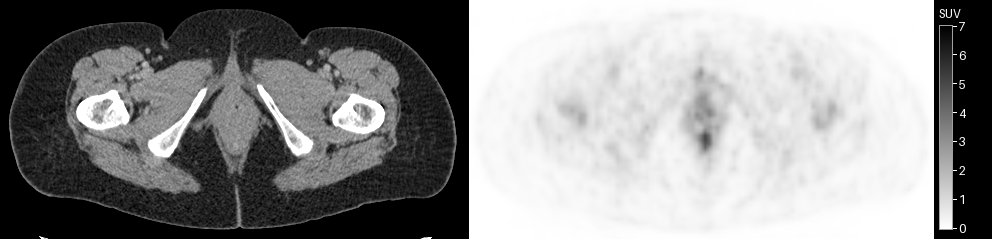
PET/CT with FDG, axial slice; left: CT; right: PET, darker meaning more uptake.
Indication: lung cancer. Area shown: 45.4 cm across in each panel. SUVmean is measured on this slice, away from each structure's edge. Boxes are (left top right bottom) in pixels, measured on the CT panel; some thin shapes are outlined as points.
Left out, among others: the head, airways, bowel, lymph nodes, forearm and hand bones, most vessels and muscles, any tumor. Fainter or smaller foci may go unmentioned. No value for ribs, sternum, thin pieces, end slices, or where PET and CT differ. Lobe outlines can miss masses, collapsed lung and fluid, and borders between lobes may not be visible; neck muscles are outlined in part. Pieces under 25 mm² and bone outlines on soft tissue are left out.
Pelvis.
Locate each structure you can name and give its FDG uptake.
The left gluteus maximus is at (278 139 384 189), mean SUV 0.5. Right gluteus maximus (81 136 194 191): mean SUV 0.6. The left iliopsoas muscle is at (340 87 350 95). Left ischiopubic ramus and ischium outline 257,86 268,93 280,114 310,139 310,151 297,155 292,152 274,115 258,94: mean SUV 1.0. Right ischiopubic ramus and ischium, outline 203,89 207,89 205,94 171,154 167,157 155,155 149,148 149,141 174,126, mean SUV 1.0. Left femur (333 94 384 133): mean SUV 1.3. Right femur (76 90 128 129): mean SUV 1.3.
There is increased uptake outside the named organs at (233 133 240 147) (SUV up to 5.1 here).